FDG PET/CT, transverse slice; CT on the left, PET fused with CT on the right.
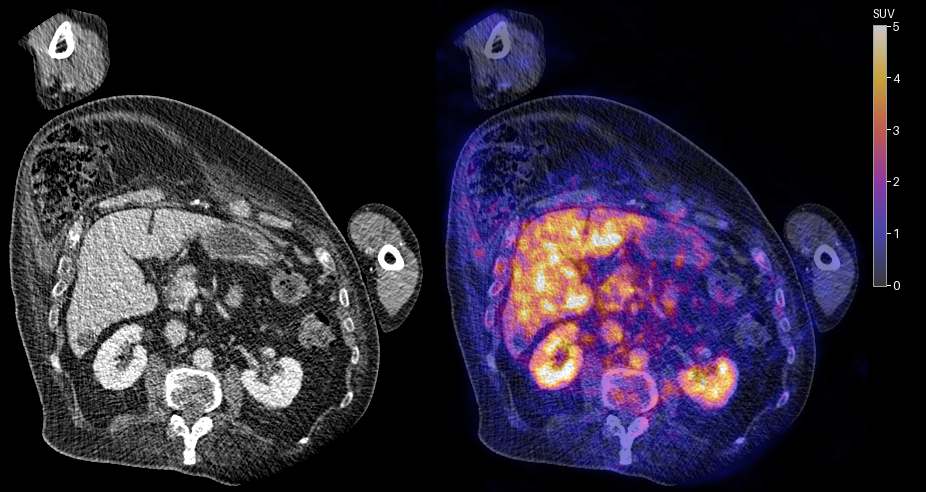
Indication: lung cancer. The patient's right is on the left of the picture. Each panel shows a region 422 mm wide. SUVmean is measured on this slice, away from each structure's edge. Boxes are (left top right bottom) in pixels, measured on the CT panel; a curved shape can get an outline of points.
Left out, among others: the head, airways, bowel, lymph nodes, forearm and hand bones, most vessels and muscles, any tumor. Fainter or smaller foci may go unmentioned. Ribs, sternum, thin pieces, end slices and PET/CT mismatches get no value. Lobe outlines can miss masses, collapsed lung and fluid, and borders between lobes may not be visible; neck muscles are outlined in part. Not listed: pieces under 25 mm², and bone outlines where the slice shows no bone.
Abdomen.
Outlined structures:
- Left kidney: (241 357 301 407); mean SUV 3.5
- Right kidney: (93 325 146 388); mean SUV 4.1
- Liver: (67 208 221 356); mean SUV 3.6 outside the foci
- Pancreas: (165 264 197 310); mean SUV 2.9
- Stomach with its contents: (199 223 275 267); mean SUV 1.3
- Aorta: (193 348 214 368); mean SUV 2.9
- IVC: (165 320 186 344); mean SUV 2.9
- Portal or splenic vein: (182 280 197 297)
- Left paraspinal muscles: (199 431 261 468); mean SUV 0.8
- Right paraspinal muscles: (119 428 181 462); mean SUV 0.7
- Left psoas muscle: (225 369 241 414); mean SUV 1.9
- Right psoas muscle: (144 354 163 411); mean SUV 1.4
- Left humerus: (378 245 403 270); mean SUV 0.7
- Right humerus: (48 22 74 58); mean SUV 0.3
- Vertebrae (parts of two levels): (167 368 221 411) and (167 415 180 435) and (204 417 212 429) and (175 418 208 464); mean SUV 1.7
- Right ribs: (68 232 78 244) and (59 257 69 270) and (53 283 63 294) and (50 311 57 324) and (53 360 58 368)
- Left ribs: (321 254 331 266) and (339 289 347 305) and (344 318 352 330) and (352 348 358 362) and (341 392 352 405) and (301 438 307 442)
Increased uptake in or close to the left kidney lies at (284 364 289 372); peak above the display maximum of SUV 5. On PET there is increased uptake at (104 362 136 382), in or next to the right kidney (peak above the display maximum of SUV 5).
A focus of increased uptake lies in the liver, at (156 232 164 241); peak above the display maximum of SUV 5. There is a focus of increased uptake in the liver (peak above the display maximum of SUV 5), at (135 229 140 236).